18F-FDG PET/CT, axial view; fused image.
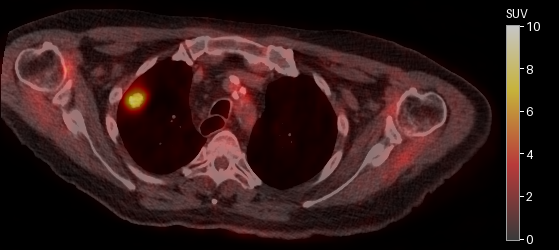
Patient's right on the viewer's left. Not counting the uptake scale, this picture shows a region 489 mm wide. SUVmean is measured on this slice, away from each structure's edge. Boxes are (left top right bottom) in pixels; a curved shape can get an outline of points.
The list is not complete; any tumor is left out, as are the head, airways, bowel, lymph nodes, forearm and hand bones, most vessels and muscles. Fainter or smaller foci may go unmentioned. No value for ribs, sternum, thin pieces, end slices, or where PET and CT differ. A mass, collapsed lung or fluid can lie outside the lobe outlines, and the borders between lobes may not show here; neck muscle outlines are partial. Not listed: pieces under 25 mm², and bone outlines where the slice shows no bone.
Thoracic level.
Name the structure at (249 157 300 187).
Lower lobe of the left lung.
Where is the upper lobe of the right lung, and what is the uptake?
At (118 61 205 171); mean SUV 0.7.
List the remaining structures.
Left scapula: outline 389,116 401,140 392,146 386,158 375,167 367,165 329,197 306,206 306,201 317,200 334,191 356,173 371,148 383,139; mean SUV 1.1
Left paraspinal muscles: (220 181 253 205); mean SUV 0.9
Right scapula: outline 68,80 71,85 66,109 78,110 96,152 113,171 128,179 133,188 128,188 106,167 82,134 74,135 67,126 62,109 53,98; mean SUV 1.2
Right ribs: (172 49 181 60) and (137 58 156 76) and (109 88 120 103) and (106 115 117 143) and (191 148 205 163) and (129 166 160 182) and (183 167 188 173)
Upper lobe of the left lung: (248 77 336 180); mean SUV 0.6
Left humerus: (395 88 446 136); mean SUV 1.0
Sternum: (207 36 265 63)
Aorta: (237 103 254 125)
Right paraspinal muscles: (180 177 213 199); mean SUV 1.0
Right humerus: (15 42 66 92); mean SUV 1.1
Left ribs: (284 62 299 76) and (314 75 330 96) and (337 115 347 136) and (314 151 340 184) and (238 154 260 185)
Vertebrae (parts of two levels): (208 131 240 154) and outline 209,154 217,154 213,160 217,171 225,171 229,167 228,157 233,158 234,167 248,178 253,187 244,188 233,177 217,182 208,174 186,176 191,169 205,163; mean SUV 1.9
A focus of increased uptake lies in the right lung field, in or next to the upper lobe of the right lung, at (124 87 146 110); SUV up to 7.9 here.